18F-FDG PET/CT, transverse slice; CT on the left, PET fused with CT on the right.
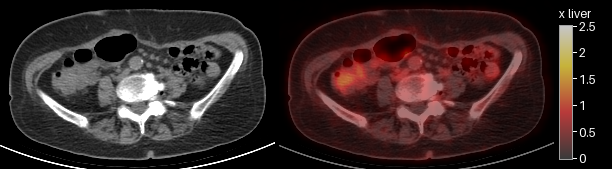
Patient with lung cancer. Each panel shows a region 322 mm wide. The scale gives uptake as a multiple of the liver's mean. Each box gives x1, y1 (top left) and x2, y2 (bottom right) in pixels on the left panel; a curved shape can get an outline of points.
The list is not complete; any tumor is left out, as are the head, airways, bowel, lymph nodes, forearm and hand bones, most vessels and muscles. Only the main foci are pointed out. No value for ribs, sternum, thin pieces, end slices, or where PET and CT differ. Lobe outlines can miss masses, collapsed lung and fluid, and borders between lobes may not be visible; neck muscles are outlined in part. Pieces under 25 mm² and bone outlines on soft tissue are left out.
Lower abdomen, at the iliac crests.
Anatomy and uptake:
- Aorta: x1=130 y1=56 x2=143 y2=68
- Left deep back muscles: x1=148 y1=114 x2=190 y2=140; mean uptake 0.3 times the liver's
- Right deep back muscles: x1=89 y1=120 x2=138 y2=143; mean uptake 0.3 times the liver's
- Left psoas: x1=164 y1=71 x2=184 y2=95; mean uptake 0.3 times the liver's
- Right psoas: x1=98 y1=77 x2=114 y2=104; mean uptake 0.3 times the liver's
- Left ilium: outline 237,51 242,54 237,70 201,115 191,118 193,106 212,91 230,67
- Right ilium: outline 39,92 65,109 84,117 87,126 79,126 59,115 43,100
- Vertebrae (parts of two levels): x1=118 y1=75 x2=154 y2=101 and x1=150 y1=101 x2=165 y2=114 and x1=166 y1=101 x2=174 y2=105 and x1=118 y1=106 x2=124 y2=116 and outline 150,107 156,108 158,113 156,115 150,114 146,118 143,122 143,132 135,120 122,116 125,110 134,115 141,116; mean uptake 0.6 times the liver's